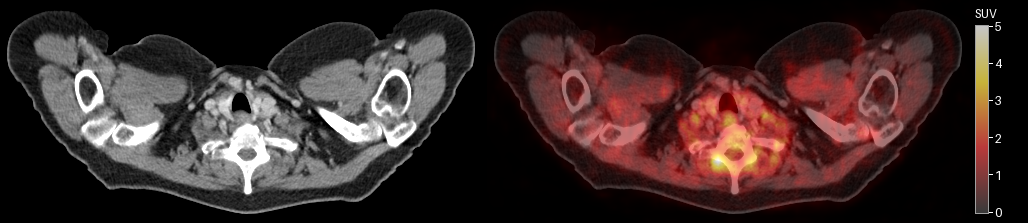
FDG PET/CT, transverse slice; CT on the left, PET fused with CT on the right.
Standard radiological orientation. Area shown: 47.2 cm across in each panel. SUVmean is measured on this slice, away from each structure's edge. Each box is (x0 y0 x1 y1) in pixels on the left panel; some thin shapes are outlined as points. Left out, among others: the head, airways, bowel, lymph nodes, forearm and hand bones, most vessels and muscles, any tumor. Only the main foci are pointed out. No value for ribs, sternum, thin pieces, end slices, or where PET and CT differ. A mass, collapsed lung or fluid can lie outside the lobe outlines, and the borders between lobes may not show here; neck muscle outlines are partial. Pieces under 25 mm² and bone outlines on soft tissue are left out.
Lower neck and top of the chest.
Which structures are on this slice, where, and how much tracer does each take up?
Anatomy and uptake:
Left thyroid lobe: (247 93 260 115)
Right thyroid lobe: (218 96 231 118)
Left deep back muscles: (255 161 285 185); SUVmean about 1.7
Right deep back muscles: (211 161 242 183); SUVmean about 1.5 away from the focus
Left clavicle: (318 108 381 140); SUVmean about 1.0
Right clavicle: (112 122 159 145); SUVmean about 1.1
Left humerus: (372 69 410 120); SUVmean about 0.7
Right humerus: (75 69 103 113); SUVmean about 0.8
Left scapula: (375 119 414 147); SUVmean about 0.8
Right scapula: (83 110 116 147); SUVmean about 1.0
Vertebrae (parts of two levels): (234 124 257 135) and outline 255,133 265,147 268,159 251,170 250,192 246,192 243,169 233,159 215,159 212,152 228,149 238,136; SUVmean about 2.5
Right rib: (202 141 221 152)
Left rib: (273 139 296 150)
A focus of increased uptake lies at the edge of the right deep back muscles, at (225 157 237 168); peak over SUV 5, where the scale ends. At the edge of a vertebra, degenerative change or muscle can take up FDG; infection, inflammation or a tumor can look the same.